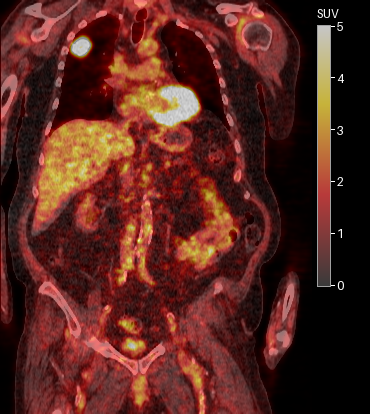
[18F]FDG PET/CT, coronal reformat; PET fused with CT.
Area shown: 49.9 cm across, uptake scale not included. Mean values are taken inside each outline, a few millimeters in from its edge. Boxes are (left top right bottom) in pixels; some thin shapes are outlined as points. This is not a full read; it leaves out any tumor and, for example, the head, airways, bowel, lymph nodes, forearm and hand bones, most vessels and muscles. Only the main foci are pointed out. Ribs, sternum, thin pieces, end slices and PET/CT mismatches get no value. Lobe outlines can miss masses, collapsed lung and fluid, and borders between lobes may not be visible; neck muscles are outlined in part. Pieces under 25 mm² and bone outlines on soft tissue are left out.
The plane lies in the middle of the trunk.
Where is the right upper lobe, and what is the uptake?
At (61 15 118 89); SUVmean about 0.6.
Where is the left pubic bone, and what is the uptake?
Outline 159,343 164,348 162,353 157,355 149,363 145,372 141,374 139,360; SUVmean about 1.6.
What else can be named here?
Right atrium: (119 103 143 119); SUVmean about 2.1
Right iliac artery: (118 264 128 284) and (102 305 109 312)
Left iliopsoas: (180 285 213 359); SUVmean about 1.1
Pulmonary artery: (127 58 158 80); SUVmean about 2.5
Right gluteus minimus: (46 298 62 331); SUVmean about 0.9
Left ribs: (176 21 187 29) and (195 32 201 38) and (206 45 213 51) and (213 60 219 68) and (218 79 224 87) and (221 96 227 104) and (226 114 231 125) and (235 140 239 153) and (233 169 240 181) and (244 191 248 198)
Right humerus: (1 73 15 115); SUVmean about 0.9
Right gluteus medius: (37 309 47 329)
Left humerus: (241 19 271 51); SUVmean about 0.8
Stomach: (151 124 191 151); SUVmean about 1.7
Right middle lobe: (59 81 111 108); SUVmean about 0.6
Right acetabulum and pubic bone: outline 91,337 95,337 100,343 107,341 122,356 129,360 134,360 137,363 137,372 132,374 121,362 112,357 106,357 93,347 87,346 85,341; SUVmean about 1.7
Liver: (31 120 134 235); SUVmean about 2.8
Right lower lobe: (51 103 109 132); SUVmean about 0.6
Right scapula: outline 34,4 40,4 41,14 49,19 55,19 67,11 62,18 51,24 47,36 37,42 33,40 32,32 35,28 40,27 43,19 26,12 26,7; SUVmean about 1.2
Right ribs: (96 11 105 18) and (79 21 85 27) and (68 32 73 40) and (61 47 67 55) and (58 62 62 68) and (55 77 61 87) and (52 99 58 110) and (45 122 50 134) and (39 154 42 164) and (33 185 37 196)
Aorta: (135 189 152 250) and (138 41 156 55); SUVmean about 2.5
Myocardium: outline 168,84 181,84 193,92 199,103 199,111 196,115 180,123 157,123 152,119 151,114 154,114 157,118 179,118 192,110 190,97 182,91 178,89 167,91 166,93 158,91; over SUV 5, where the scale ends
Left ventricle: (152 90 191 117); SUVmean about 4.7
Left clavicle: (216 2 251 14); SUVmean about 1.3
Right common iliac vein: (120 257 126 269)
Pancreas: (173 157 184 164)
Inferior vena cava: (120 217 135 256) and (118 118 140 143) and (121 159 130 192); SUVmean about 2.3
Right common iliac artery: (130 251 138 261)
Right iliopsoas: (62 292 98 336) and (63 356 76 379); SUVmean about 1.0
Left femoral vein: (178 347 187 364)
Right kidney: (76 195 97 233); SUVmean about 1.9
Left iliac artery: (136 251 152 282) and (167 313 174 325); SUVmean about 2.6
Left atrium: (130 90 142 104) and (145 99 153 111)
Right femur: (52 408 62 413)
Vertebra: (135 0 145 6)
Right ilium: outline 44,281 50,281 67,303 79,324 78,336 74,336 69,332 68,320 58,303 50,295 38,291; SUVmean about 1.4
Left upper lobe: outline 168,24 175,24 179,28 191,32 198,37 207,51 217,77 221,110 228,128 222,123 218,115 203,104 200,104 199,97 189,83 182,83 176,78 173,72 172,60 169,57 169,49 161,38 161,34; SUVmean about 0.6
Left scapula: (224 11 236 25) and (250 6 262 18); SUVmean about 1.4
Left external iliac or femoral vein: (168 320 178 342)
Left femoral artery: (191 358 194 362)
Urinary bladder: (122 337 145 355); peak over SUV 5, where the scale ends
Left ilium: (214 281 221 293)
Portal and splenic vein: (164 161 168 168)
Right iliac vein: (99 313 106 325)
Left common iliac vein: (129 262 133 269)
Increased uptake in or close to the urinary bladder lies at (127 343 134 347); peak over SUV 5, where the scale ends.
Focal uptake in the right lung field, in or next to the right upper lobe, at (71 36 90 55): peak over SUV 5, where the scale ends.